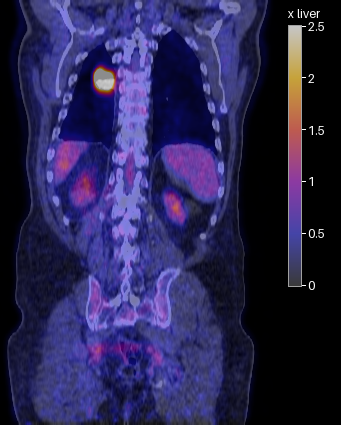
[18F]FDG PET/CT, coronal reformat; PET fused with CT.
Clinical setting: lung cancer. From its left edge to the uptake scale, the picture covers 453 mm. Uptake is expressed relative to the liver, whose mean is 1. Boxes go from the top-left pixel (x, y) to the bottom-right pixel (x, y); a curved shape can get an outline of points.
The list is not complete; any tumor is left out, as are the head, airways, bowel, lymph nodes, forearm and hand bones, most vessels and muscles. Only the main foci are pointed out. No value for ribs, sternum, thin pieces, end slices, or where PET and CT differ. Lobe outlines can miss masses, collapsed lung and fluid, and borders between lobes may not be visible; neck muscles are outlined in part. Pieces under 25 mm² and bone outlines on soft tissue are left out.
The plane lies in the back part of the trunk.
[{"structure": "left kidney", "location": "(163, 197) to (184, 221)", "uptake": "mean uptake 1.2 times the liver's"}, {"structure": "right kidney", "location": "(71, 187) to (93, 205)"}, {"structure": "liver", "location": "(55, 141) to (85, 183)", "uptake": "mean uptake on this slice 1.0 times the whole liver's mean"}, {"structure": "left lower lobe", "location": "(152, 50) to (215, 152)", "uptake": "mean uptake 0.3 times the liver's"}, {"structure": "right lower lobe", "location": "(59, 72) to (112, 146)", "uptake": "mean uptake 0.3 times the liver's"}, {"structure": "left upper lobe", "location": "(159, 31) to (201, 86)", "uptake": "mean uptake 0.3 times the liver's"}, {"structure": "right upper lobe", "location": "(82, 47) to (110, 74)"}, {"structure": "spleen", "location": "(162, 144) to (217, 202)", "uptake": "mean uptake 0.8 times the liver's"}, {"structure": "left deep back muscles", "location": "(137, 222) to (161, 274) and (140, 3) to (160, 33)", "uptake": "mean uptake 0.5 times the liver's"}, {"structure": "right deep back muscles", "location": "(89, 228) to (118, 296) and (117, 6) to (134, 36)", "uptake": "mean uptake 0.5 times the liver's"}, {"structure": "left gluteus maximus", "location": "(157, 331) to (220, 424)", "uptake": "mean uptake 0.3 times the liver's"}, {"structure": "right gluteus maximus", "location": "(39, 300) to (102, 424)", "uptake": "mean uptake 0.4 times the liver's"}, {"structure": "left gluteus medius", "location": "(172, 275) to (207, 340)", "uptake": "mean uptake 0.3 times the liver's"}, {"structure": "right gluteus medius", "location": "(73, 278) to (87, 308)"}, {"structure": "left ilium", "location": "(154, 266) to (180, 327)", "uptake": "mean uptake 0.7 times the liver's"}, {"structure": "left ischium", "location": "(157, 378) to (164, 386)"}, {"structure": "right ilium", "location": "(86, 275) to (100, 327)", "uptake": "mean uptake 0.8 times the liver's"}, {"structure": "sacrum", "location": "(113, 294) to (155, 324) and outline (118, 294) (121, 297) (122, 294) (127, 294) (127, 299) (121, 299) (117, 308) (107, 316) (105, 319) (106, 327) (99, 327) (98, 330) (95, 330) (95, 322) (97, 321) (98, 312) (102, 308) (102, 303) (109, 303)", "uptake": "mean uptake 0.6 times the liver's"}, {"structure": "left scapula", "location": "outline (219, 19) (221, 19) (221, 24) (214, 43) (219, 59) (220, 80) (223, 87) (223, 102) (226, 111) (221, 111) (223, 94) (219, 83) (219, 62) (216, 58) (214, 47) (206, 33) (197, 33) (196, 30) (196, 28) (199, 28) (200, 31) (210, 31) and (219, 0) to (239, 15)", "uptake": "mean uptake 0.4 times the liver's"}, {"structure": "right scapula", "location": "outline (50, 0) (68, 0) (68, 18) (74, 28) (79, 28) (80, 31) (89, 31) (90, 28) (93, 28) (90, 36) (83, 36) (77, 30) (76, 33) (74, 31) (71, 46) (67, 50) (59, 69) (59, 96) (56, 93) (58, 69) (64, 50) (67, 49) (70, 43) (71, 34) (62, 18) (61, 12) (52, 5)"}, {"structure": "vertebrae (parts of 17 levels)", "location": "(135, 0) to (141, 8) and (136, 16) to (139, 24) and (152, 25) to (159, 33) and (132, 28) to (143, 40) and (118, 37) to (135, 52) and (138, 41) to (150, 49) and (140, 50) to (145, 68) and (124, 53) to (130, 61) and (124, 72) to (146, 86) and (124, 87) to (146, 102) and (122, 103) to (146, 118) and (121, 119) to (145, 133) and (121, 134) to (144, 149) and (118, 150) to (143, 168) and (116, 169) to (122, 190) and (135, 172) to (140, 186) and (106, 184) to (145, 218) and (111, 206) to (116, 218) and (136, 209) to (139, 218) and (100, 212) to (104, 218) and (117, 216) to (132, 233) and (147, 216) to (150, 221) and (112, 225) to (116, 236) and (133, 228) to (137, 236) and (117, 237) to (134, 258) and (135, 247) to (139, 261) and (114, 250) to (117, 255) and (123, 259) to (131, 277) and (121, 278) to (129, 293)", "uptake": "mean uptake 0.6 times the liver's"}, {"structure": "right ribs", "location": "(97, 28) to (103, 33) and (105, 41) to (117, 49) and (75, 53) to (86, 65) and (113, 53) to (121, 61) and (118, 66) to (123, 77) and (69, 75) to (76, 86) and (119, 81) to (124, 93) and (64, 94) to (71, 102) and (119, 97) to (123, 108) and (59, 109) to (66, 121) and (118, 116) to (120, 124) and (52, 128) to (59, 140) and (116, 134) to (120, 143) and (48, 150) to (53, 161) and (113, 150) to (117, 161) and (48, 172) to (52, 180) and (109, 172) to (114, 183) and (53, 197) to (58, 205) and (64, 216) to (67, 224)"}, {"structure": "left ribs", "location": "(159, 25) to (169, 33) and (186, 37) to (196, 49) and (152, 41) to (157, 49) and (147, 53) to (152, 61) and (200, 62) to (206, 74) and (146, 69) to (150, 77) and (203, 84) to (209, 93) and (148, 84) to (149, 93) and (208, 103) to (214, 111) and (213, 122) to (218, 130) and (215, 141) to (221, 149) and (144, 156) to (147, 165) and (219, 162) to (223, 174) and (142, 178) to (146, 186) and (219, 187) to (223, 196) and (211, 216) to (215, 224) and (200, 234) to (204, 240)"}]
Focal uptake in the right lung field, in or next to the right lower lobe, at (93, 66) to (115, 93): peak over 2.5 x liver, where the scale ends.